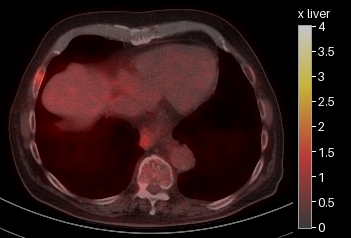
FDG PET/CT, axial slice; fused image.
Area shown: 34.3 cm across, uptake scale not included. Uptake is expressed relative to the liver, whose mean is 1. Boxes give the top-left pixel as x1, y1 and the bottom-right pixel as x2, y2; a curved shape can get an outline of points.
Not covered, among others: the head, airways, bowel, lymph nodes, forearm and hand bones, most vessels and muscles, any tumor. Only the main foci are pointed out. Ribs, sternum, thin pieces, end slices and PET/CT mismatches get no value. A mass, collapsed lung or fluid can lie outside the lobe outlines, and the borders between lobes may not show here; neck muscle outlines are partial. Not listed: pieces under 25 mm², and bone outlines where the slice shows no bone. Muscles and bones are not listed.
Lower chest and upper abdomen.
Liver, x1=42 y1=63 x2=111 y2=124, mean uptake on this slice 0.9 times the whole liver's mean. Left lower lobe x1=174 y1=92 x2=260 y2=200: mean uptake 0.2 times the liver's. The right lower lobe is at x1=36 y1=98 x2=142 y2=197, mean uptake 0.4 times the liver's. Right middle lobe, outline 82,36 97,36 119,42 120,45 101,59 86,62 70,59 63,68 51,73 43,81 51,61 62,54 74,38, mean uptake 0.2 times the liver's. Left upper lobe x1=215 y1=51 x2=252 y2=96: mean uptake 0.2 times the liver's. Myocardium, outline 195,46 206,47 215,54 218,60 218,79 211,95 198,108 186,114 178,114 164,103 160,93 175,62, mean uptake 0.6 times the liver's. Right atrium x1=116 y1=70 x2=153 y2=111: mean uptake 0.8 times the liver's. The left ventricle is at x1=173 y1=52 x2=212 y2=104, mean uptake 0.5 times the liver's. The right ventricle is at x1=133 y1=43 x2=191 y2=96, mean uptake 0.5 times the liver's. Aorta x1=170 y1=146 x2=195 y2=170: mean uptake 0.6 times the liver's. Inferior vena cava: x1=111 y1=97 x2=137 y2=115.